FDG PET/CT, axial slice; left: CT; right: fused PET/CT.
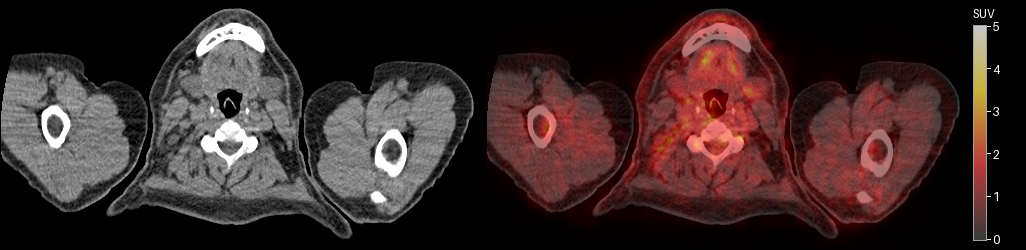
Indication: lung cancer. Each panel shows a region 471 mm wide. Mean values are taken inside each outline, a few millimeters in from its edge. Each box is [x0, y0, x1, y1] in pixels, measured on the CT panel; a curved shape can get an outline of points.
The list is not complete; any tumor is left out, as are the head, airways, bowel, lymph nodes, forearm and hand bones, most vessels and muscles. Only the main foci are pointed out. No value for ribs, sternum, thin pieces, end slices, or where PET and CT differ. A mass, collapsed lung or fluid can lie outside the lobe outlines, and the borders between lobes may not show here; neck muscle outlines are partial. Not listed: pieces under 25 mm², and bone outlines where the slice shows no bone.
Level of the middle cervical spine.
[{"structure": "left humerus", "location": "[375, 129, 406, 177]", "uptake": "SUVmean 1.0"}, {"structure": "right humerus", "location": "[42, 106, 69, 148]", "uptake": "SUVmean 1.3"}, {"structure": "left scapula", "location": "[371, 192, 386, 203]"}, {"structure": "cervical vertebrae (parts of two levels)", "location": "[220, 120, 239, 133] and outline 218,129 225,137 216,140 217,147 229,157 243,145 242,139 235,139 241,129 246,137 256,138 256,147 238,156 228,168 225,157 214,150 204,150 201,145 204,135 214,138", "uptake": "SUVmean 2.0"}]